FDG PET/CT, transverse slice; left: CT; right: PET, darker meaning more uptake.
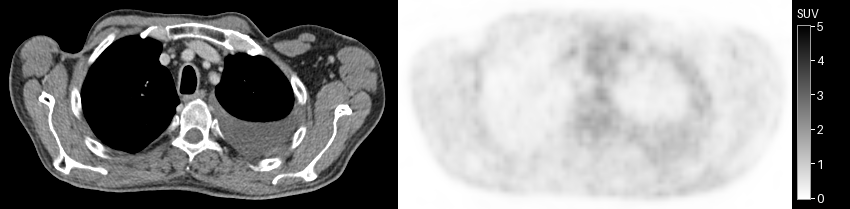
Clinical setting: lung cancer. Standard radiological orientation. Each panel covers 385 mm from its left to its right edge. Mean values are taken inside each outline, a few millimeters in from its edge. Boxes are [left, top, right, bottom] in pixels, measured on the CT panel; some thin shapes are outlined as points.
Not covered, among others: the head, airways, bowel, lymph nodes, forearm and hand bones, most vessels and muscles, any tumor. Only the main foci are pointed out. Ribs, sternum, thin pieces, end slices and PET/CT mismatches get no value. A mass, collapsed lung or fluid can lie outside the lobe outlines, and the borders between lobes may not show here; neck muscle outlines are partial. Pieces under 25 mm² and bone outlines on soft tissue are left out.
Chest.
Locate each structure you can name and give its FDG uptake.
On this slice:
- Left upper lobe: [215, 54, 293, 121]; SUVmean about 0.4
- Right upper lobe: [83, 37, 179, 152]; SUVmean about 0.3
- Left deep back muscles: [195, 151, 228, 175]; SUVmean about 0.7
- Right deep back muscles: [152, 150, 186, 173]; SUVmean about 0.7
- Left scapula: outline 340,104 346,104 350,113 337,119 334,137 315,164 316,176 310,180 282,176 273,182 278,174 302,170 325,147 333,133 335,109; SUVmean about 0.7
- Right scapula: outline 43,92 54,98 51,121 65,152 84,165 104,168 105,173 80,166 72,166 64,172 54,165 59,148 49,125 49,108 39,99; SUVmean about 0.5
- Sternum: [165, 23, 227, 45]
- Vertebra: [172, 106, 222, 158]; SUVmean about 1.4
- Right ribs: [89, 36, 113, 62] and [72, 89, 80, 116] and [170, 116, 178, 130] and [86, 139, 106, 156]
- Left ribs: [249, 45, 263, 55] and [292, 77, 305, 104] and [212, 121, 221, 136] and [292, 128, 303, 147] and [251, 159, 279, 170]